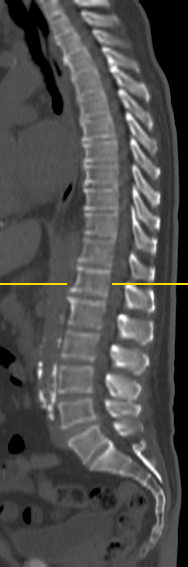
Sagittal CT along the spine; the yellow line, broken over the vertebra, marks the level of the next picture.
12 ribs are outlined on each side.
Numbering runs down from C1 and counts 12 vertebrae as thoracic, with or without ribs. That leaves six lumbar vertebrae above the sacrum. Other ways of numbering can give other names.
The slice is at L1.
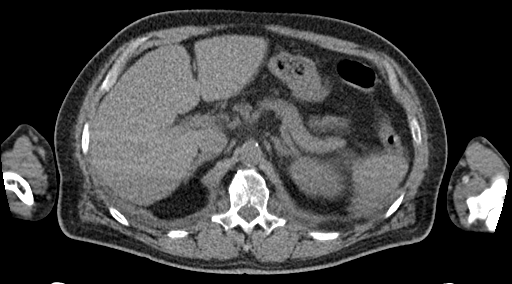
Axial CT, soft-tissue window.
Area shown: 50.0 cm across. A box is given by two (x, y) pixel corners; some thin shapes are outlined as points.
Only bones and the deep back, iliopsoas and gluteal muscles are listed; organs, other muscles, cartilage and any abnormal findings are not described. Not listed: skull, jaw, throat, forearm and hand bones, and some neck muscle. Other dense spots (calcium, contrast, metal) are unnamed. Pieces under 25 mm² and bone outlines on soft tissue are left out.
| Structure | Location |
|---|---|
| L1 vertebra | (212, 170)-(283, 232) |
| left 10th rib | (412, 121)-(420, 141) |
| left 11th rib | (386, 193)-(404, 215) |
| left 12th rib | (311, 233)-(337, 238) |
| right 10th rib | (83, 122)-(88, 151) |
| right 11th rib | (109, 207)-(126, 224) |
| right 12th rib | (167, 232)-(185, 237) |
| left humerus | (467, 178)-(505, 222) |
| right humerus | (3, 172)-(32, 204) |
| left deep back muscles | (254, 227)-(319, 258) |
| right deep back muscles | (167, 227)-(242, 255) |